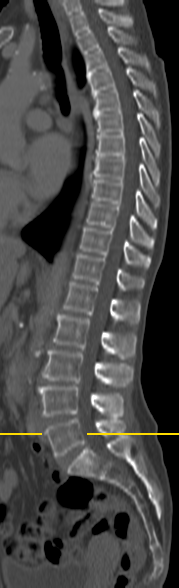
Sagittal CT along the spine; the yellow line, broken over the vertebra, marks the level of the next picture.
Level: L5.
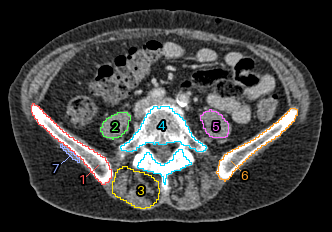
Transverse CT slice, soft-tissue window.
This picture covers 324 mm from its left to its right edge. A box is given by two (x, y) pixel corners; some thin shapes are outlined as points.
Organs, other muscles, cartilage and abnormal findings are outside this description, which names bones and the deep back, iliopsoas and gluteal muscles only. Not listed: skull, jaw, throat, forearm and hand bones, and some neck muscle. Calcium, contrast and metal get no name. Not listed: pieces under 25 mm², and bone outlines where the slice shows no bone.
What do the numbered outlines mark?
1: right ilium
2: right psoas
3: right deep back muscles
4: L5 vertebra
5: left psoas
6: left ilium
7: right gluteus medius
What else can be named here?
Left deep back muscles: (172, 171)-(214, 208)